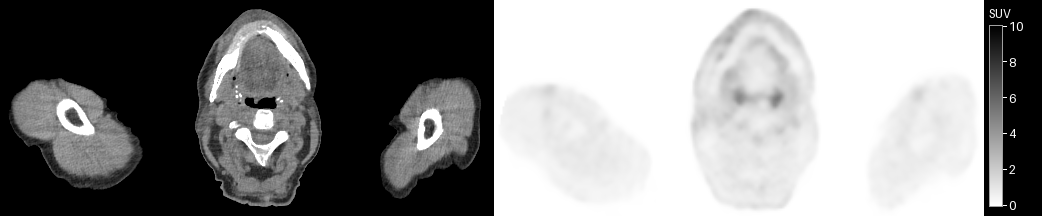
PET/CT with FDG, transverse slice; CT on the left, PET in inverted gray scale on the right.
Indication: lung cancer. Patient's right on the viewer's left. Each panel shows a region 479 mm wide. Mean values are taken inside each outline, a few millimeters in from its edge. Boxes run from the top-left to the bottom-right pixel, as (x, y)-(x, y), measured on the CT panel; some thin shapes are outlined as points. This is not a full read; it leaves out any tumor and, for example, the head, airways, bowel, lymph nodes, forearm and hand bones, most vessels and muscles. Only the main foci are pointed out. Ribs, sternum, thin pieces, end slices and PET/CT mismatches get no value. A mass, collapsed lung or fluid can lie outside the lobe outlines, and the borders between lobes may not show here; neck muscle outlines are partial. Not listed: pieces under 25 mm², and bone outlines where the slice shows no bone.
Level of the upper cervical spine.
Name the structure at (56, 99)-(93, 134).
Right humerus, SUVmean 0.7.
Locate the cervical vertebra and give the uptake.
At (255, 110)-(272, 128) and (230, 122)-(237, 127) and outline (246, 129) (251, 140) (260, 146) (270, 143) (277, 134) (286, 134) (287, 137) (261, 164) (237, 135); SUVmean 1.0.
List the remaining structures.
Left humerus: (417, 107)-(441, 149); SUVmean 0.6
There is a focus of increased uptake at the level of the upper neck, left of the midline, in front of the spine (peak SUV 5.2 in this picture), at (276, 91)-(288, 106). There is a focus of increased uptake at the level of the upper neck, right of the midline, in front of the spine (peak SUV 4.7 in this picture), at (240, 90)-(252, 103).